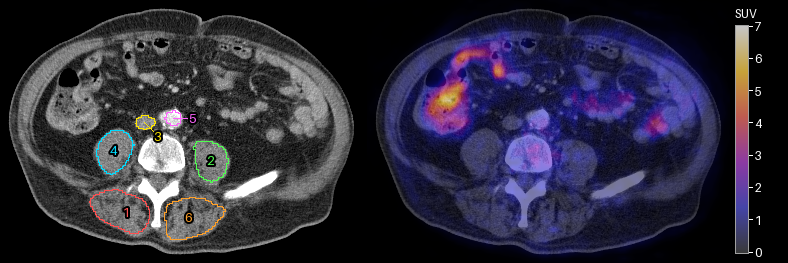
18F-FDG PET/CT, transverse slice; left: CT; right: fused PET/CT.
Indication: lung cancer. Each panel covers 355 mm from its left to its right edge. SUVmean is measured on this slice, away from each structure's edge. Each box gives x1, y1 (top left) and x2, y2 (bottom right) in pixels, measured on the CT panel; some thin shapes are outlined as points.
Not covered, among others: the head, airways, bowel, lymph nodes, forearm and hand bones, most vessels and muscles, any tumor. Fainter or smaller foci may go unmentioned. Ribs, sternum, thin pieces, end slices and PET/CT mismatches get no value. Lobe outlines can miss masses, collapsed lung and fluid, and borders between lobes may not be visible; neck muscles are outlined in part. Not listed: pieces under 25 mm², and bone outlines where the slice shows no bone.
Lower abdomen, at the iliac crests.
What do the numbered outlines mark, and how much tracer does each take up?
1: right paraspinal muscles, mean SUV 0.5
2: left psoas muscle, mean SUV 0.8
3: IVC
4: right psoas muscle, mean SUV 0.6
5: aorta
6: left paraspinal muscles, mean SUV 0.6
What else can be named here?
Left iliac bone: outline 272,170 279,170 279,173 268,185 243,197 224,199 227,190
Vertebrae (parts of two levels): x1=138 y1=135 x2=185 y2=173 and outline 143,181 156,194 172,183 177,186 177,194 167,197 160,204 158,226 152,226 155,204 148,194 138,191 139,184 and x1=127 y1=184 x2=134 y2=191; mean SUV 1.7
Further areas of uptake in the abdomen or pelvis: x1=63 y1=84 x2=95 y2=113, x1=90 y1=53 x2=103 y2=61 and x1=127 y1=66 x2=134 y2=75; highest among them: SUV up to 6.4 here.